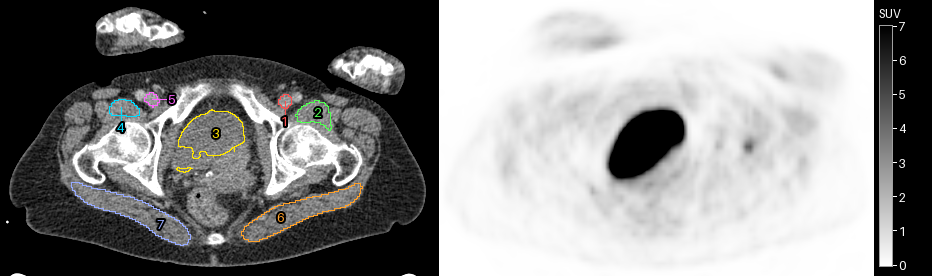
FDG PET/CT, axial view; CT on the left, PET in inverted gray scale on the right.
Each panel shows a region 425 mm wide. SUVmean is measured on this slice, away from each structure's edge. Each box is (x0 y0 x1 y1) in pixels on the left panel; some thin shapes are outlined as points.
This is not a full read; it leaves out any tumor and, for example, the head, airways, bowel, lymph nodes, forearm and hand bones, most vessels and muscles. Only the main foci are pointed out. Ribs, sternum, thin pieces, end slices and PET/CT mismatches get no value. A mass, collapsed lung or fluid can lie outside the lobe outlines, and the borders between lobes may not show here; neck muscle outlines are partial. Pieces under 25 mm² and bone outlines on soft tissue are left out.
Pelvis.
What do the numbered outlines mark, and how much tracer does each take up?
1: left femoral vein
2: left iliopsoas, SUVmean 1.1
3: urinary bladder, peak above SUV 7, the top of the scale
4: right iliopsoas, SUVmean 1.2
5: right femoral vein
6: left gluteus maximus, SUVmean 0.6
7: right gluteus maximus, SUVmean 0.5
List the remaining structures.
Left femoral artery: (292 92 302 102)
Right femoral artery: (135 89 145 99)
Left hip bone around the acetabulum: outline 232,88 253,92 261,106 288,123 288,127 279,132 276,147 286,159 304,169 304,173 273,195 266,193 272,176 271,128 267,122 254,121 248,115 229,93; SUVmean 0.9
Right hip bone: outline 200,85 207,85 210,89 207,95 182,121 169,122 160,131 156,178 162,193 157,195 124,166 142,159 154,148 154,132 146,127 146,123 173,106 184,89; SUVmean 0.8
Coccyx or lowest sacrum: (208 234 223 244)
Left femur: (280 124 361 185); SUVmean 0.9
Right femur: (73 121 150 183); SUVmean 0.6
Increased uptake in or close to the urinary bladder lies at (168 108 245 180); peak above SUV 7, the top of the scale.